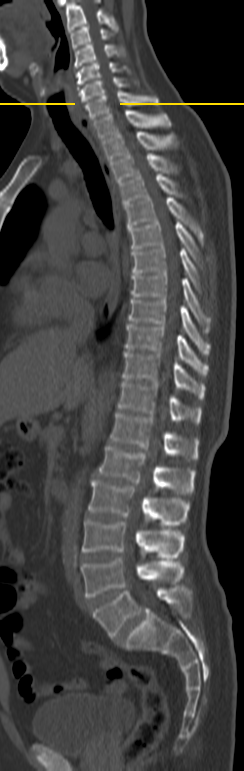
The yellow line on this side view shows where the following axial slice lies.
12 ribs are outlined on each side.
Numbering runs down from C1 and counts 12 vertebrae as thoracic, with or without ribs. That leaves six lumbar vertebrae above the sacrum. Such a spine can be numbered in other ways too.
The slice is at C7.
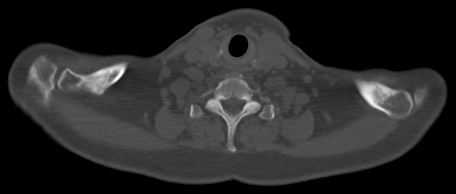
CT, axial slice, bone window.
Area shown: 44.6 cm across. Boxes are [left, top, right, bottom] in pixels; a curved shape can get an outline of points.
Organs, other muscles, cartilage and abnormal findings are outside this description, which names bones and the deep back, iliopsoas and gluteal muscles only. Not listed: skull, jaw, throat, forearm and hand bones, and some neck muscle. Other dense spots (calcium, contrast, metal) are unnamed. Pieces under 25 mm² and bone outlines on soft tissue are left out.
C7 vertebra at outline 233,78 243,80 255,91 250,99 258,103 259,108 245,114 236,123 232,137 235,150 231,151 227,147 227,121 205,107 214,94 202,94 215,89 220,81 and [259, 95, 269, 102]. The part of T1 is at [259, 104, 273, 119] and [190, 104, 203, 117]. The left clavicle is at [358, 81, 413, 116]. The right clavicle is at [57, 63, 125, 93]. Left scapula at [415, 96, 420, 103]. The right scapula is at [30, 60, 55, 102]. The left deep back muscles (part) are at [239, 118, 272, 147]. Right deep back muscles (part): [191, 117, 223, 145].